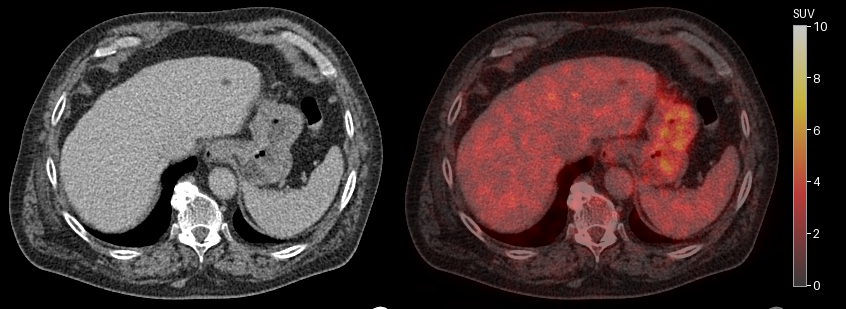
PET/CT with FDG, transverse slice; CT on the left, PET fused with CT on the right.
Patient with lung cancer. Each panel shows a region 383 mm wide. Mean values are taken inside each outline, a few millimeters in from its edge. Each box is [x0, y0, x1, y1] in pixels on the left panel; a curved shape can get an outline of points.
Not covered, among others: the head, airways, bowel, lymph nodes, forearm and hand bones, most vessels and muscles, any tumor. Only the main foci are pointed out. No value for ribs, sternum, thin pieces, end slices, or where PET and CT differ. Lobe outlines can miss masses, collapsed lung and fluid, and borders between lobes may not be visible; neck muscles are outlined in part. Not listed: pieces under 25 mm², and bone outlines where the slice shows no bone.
Lower chest and upper abdomen.
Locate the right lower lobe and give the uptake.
Outline 192,157 193,169 180,175 171,191 167,227 153,242 144,246 125,246 98,238 91,232 113,236 138,228 151,216 162,198 166,171; SUVmean about 0.9.
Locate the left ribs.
At [325, 69, 333, 73] and [345, 110, 351, 135] and [342, 171, 356, 207] and [221, 224, 228, 235] and [274, 243, 305, 256].
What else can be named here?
Stomach: [228, 96, 302, 184]; SUVmean about 3.4; in or next to it: peak SUV 5.4 in this picture
Vertebrae (parts of two levels): [171, 183, 221, 239] and [180, 239, 218, 261]; SUVmean about 1.9
Inferior vena cava: [163, 145, 187, 159]; SUVmean about 1.5
Left lower lobe: outline 237,210 252,230 276,241 251,241 240,235 234,225 234,214
Right ribs: [52, 93, 65, 122] and [46, 157, 54, 184] and [63, 211, 87, 239] and [109, 250, 138, 258]
Spleen: [243, 146, 344, 238]; SUVmean about 2.3
Liver: [60, 56, 259, 232]; SUVmean about 2.4
Left deep back muscles: [206, 247, 262, 273]; SUVmean about 0.6
Aorta: [208, 166, 236, 198]; SUVmean about 1.7
Right deep back muscles: [134, 247, 194, 275]; SUVmean about 0.7